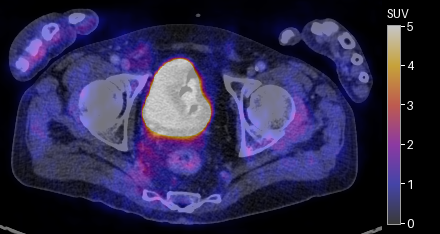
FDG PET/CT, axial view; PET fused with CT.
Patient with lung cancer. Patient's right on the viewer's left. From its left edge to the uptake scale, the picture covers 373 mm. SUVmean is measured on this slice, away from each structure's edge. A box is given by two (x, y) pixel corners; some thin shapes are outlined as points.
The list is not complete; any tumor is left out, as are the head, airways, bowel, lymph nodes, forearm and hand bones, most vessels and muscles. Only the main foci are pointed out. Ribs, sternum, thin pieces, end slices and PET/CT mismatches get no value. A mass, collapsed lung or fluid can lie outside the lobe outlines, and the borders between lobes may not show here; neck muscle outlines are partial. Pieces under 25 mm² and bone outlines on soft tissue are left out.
The slice passes through the pelvis.
Structures:
Bladder: (146, 63)-(181, 126); peak above the display maximum of SUV 5
Left femoral artery: (256, 61)-(264, 71)
Right femoral artery: (110, 55)-(118, 63)
Left femoral vein: (247, 65)-(255, 75)
Right femoral vein: (120, 59)-(129, 69)
Left gluteus maximus: (227, 155)-(332, 201); mean SUV 0.7
Right gluteus maximus: (34, 150)-(141, 200); mean SUV 0.5
Left gluteus medius: (300, 124)-(335, 155); mean SUV 0.7
Right gluteus medius: (26, 102)-(65, 152); mean SUV 0.9
Left gluteus minimus: outline (314, 112) (318, 112) (318, 120) (312, 131) (298, 143) (290, 146) (287, 144) (288, 139) (299, 131) (299, 128); mean SUV 1.2
Right gluteus minimus: outline (56, 101) (59, 102) (62, 112) (84, 127) (92, 138) (86, 140) (76, 137) (54, 118) (53, 108); mean SUV 0.7
Left iliopsoas muscle: (263, 65)-(303, 84); mean SUV 0.6
Right iliopsoas muscle: (68, 55)-(113, 74); mean SUV 0.6
Left iliac bone, acetabulum and superior pubic ramus: outline (223, 75) (258, 81) (261, 87) (252, 98) (250, 95) (246, 99) (246, 106) (250, 106) (250, 101) (250, 111) (260, 124) (281, 128) (279, 131) (283, 132) (278, 140) (255, 154) (239, 155) (242, 143) (239, 108) (223, 83); mean SUV 0.8
Right pelvic bone around the acetabulum: (85, 73)-(149, 151); mean SUV 0.4
Sacrum: (143, 190)-(219, 212); mean SUV 1.0
Left femur: (248, 84)-(295, 131); mean SUV 0.4
Right femur: (78, 79)-(122, 122); mean SUV 0.3
On PET there is increased uptake at (142, 59)-(210, 137), in or next to the bladder (peak above the display maximum of SUV 5).